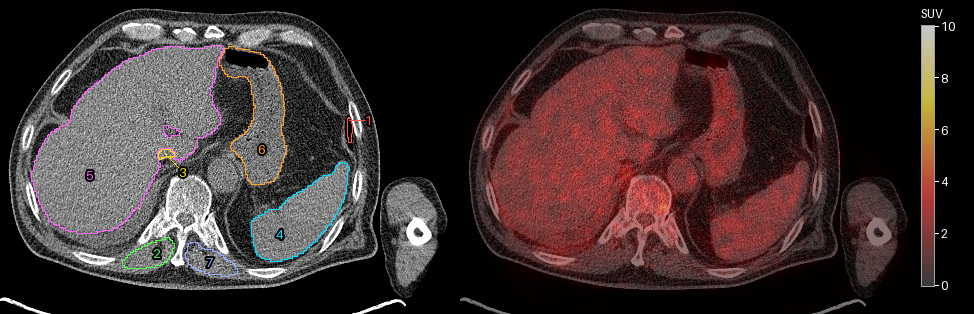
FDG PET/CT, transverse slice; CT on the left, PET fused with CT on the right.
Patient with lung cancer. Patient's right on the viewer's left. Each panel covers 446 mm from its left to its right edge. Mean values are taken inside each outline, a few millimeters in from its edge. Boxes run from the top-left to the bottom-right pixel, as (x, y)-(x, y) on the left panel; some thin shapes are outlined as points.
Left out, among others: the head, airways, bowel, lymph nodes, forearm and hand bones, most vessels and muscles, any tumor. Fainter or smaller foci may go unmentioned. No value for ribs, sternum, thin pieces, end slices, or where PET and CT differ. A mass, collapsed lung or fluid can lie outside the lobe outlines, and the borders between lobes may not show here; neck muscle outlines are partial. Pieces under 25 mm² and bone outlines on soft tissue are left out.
The slice passes through the abdomen.
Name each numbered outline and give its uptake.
1: left upper lobe
2: right deep back muscles, SUVmean 1.2
3: inferior vena cava
4: spleen, SUVmean 2.1
5: liver, SUVmean 2.1
6: stomach, SUVmean 2.0
7: left deep back muscles, SUVmean 1.0
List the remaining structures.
Aorta: (207, 158)-(237, 191); SUVmean 2.1
Left humerus: (406, 217)-(430, 246); SUVmean 0.6
Sternum: (205, 26)-(222, 37)
Vertebrae (parts of two levels): (153, 175)-(212, 247) and (171, 235)-(184, 265); SUVmean 3.0
Right ribs: (53, 69)-(70, 91) and (22, 125)-(32, 147) and (25, 182)-(38, 217) and (138, 211)-(163, 244) and (73, 252)-(113, 264)
Left ribs: (348, 102)-(361, 134) and (353, 171)-(361, 199) and outline (211, 215) (226, 246) (227, 253) (219, 250) (207, 227) (206, 222) and (321, 218)-(343, 250) and (248, 268)-(286, 276)